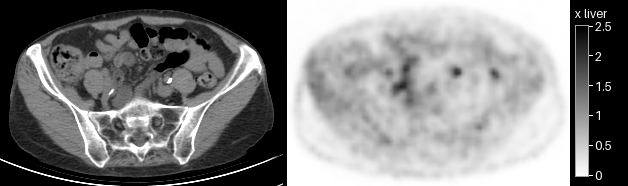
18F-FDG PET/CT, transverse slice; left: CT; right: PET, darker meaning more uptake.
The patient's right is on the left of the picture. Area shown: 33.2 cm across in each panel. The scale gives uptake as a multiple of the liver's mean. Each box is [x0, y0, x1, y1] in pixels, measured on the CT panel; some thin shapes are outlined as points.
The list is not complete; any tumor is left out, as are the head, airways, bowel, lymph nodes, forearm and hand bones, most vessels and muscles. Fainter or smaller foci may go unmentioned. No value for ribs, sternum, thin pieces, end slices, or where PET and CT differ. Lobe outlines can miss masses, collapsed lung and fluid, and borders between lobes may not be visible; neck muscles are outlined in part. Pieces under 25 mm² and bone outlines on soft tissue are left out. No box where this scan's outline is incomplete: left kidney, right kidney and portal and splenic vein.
Pelvic level.
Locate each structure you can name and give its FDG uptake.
| Structure | Location | Uptake |
|---|---|---|
| left iliac artery | [164, 76, 171, 83] | - |
| right iliac artery | [103, 70, 108, 76] | - |
| left iliac vein | [157, 85, 172, 96] | - |
| right iliac vein | [105, 78, 112, 90] | - |
| left paraspinal muscles | [146, 153, 170, 165] | about 0.4 x liver |
| right paraspinal muscles | [111, 152, 136, 166] | about 0.4 x liver |
| left gluteus maximus | [197, 137, 217, 153] | - |
| right gluteus maximus | outline 44,129 73,144 83,153 84,158 75,156 55,142 | - |
| left gluteus medius | outline 251,74 256,76 257,83 246,103 212,136 198,141 198,132 209,109 | about 0.6 x liver |
| right gluteus medius | outline 21,77 27,78 67,113 81,136 80,144 70,142 30,111 20,87 | about 0.9 x liver |
| right gluteus minimus | [28, 63, 49, 94] | - |
| left psoas muscle | [172, 70, 193, 93] | about 0.6 x liver |
| left iliacus muscle | outline 227,77 226,84 216,93 199,103 190,103 193,98 213,89 | - |
| right psoas muscle | [84, 70, 107, 95] | about 0.7 x liver |
| right iliacus muscle | outline 53,76 63,86 89,101 90,106 83,108 68,99 55,84 | - |
| left iliac bone | outline 241,45 246,45 255,52 260,71 253,69 207,107 194,135 193,151 187,161 180,163 174,156 174,138 185,119 187,109 206,102 228,83 240,60 | about 0.7 x liver |
| right iliac bone | outline 35,44 40,47 40,55 55,86 68,100 88,113 89,121 104,142 108,159 102,166 96,165 85,152 85,142 71,109 51,93 40,79 33,61 26,53 | about 0.7 x liver |
| sacrum | [89, 99, 186, 160] | about 0.6 x liver |
There is also increased uptake at [112, 83, 117, 87] (up to 2.2 x liver).